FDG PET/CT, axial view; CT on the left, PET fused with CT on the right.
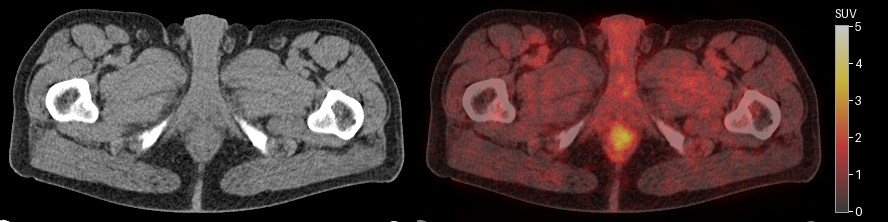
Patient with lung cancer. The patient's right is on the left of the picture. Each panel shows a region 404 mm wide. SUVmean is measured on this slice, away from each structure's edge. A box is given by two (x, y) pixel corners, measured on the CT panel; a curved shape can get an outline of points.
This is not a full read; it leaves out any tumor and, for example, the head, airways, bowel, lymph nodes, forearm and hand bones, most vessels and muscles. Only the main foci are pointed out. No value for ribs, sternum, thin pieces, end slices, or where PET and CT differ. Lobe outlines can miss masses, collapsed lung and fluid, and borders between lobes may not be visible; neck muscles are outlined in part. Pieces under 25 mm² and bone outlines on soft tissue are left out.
Pelvis.
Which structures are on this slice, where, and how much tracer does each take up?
Anatomy and uptake:
- Left gluteus maximus: (224, 146)-(380, 194); SUVmean about 0.6
- Right gluteus maximus: (33, 132)-(177, 190); SUVmean about 0.6
- Left inferior pubic (ischiopubic) ramus and ischium: (239, 120)-(266, 151)
- Right inferior pubic (ischiopubic) ramus and ischium: (141, 122)-(166, 147)
- Left femur: (308, 90)-(363, 139); SUVmean about 0.8
- Right femur: (45, 78)-(98, 122); SUVmean about 0.7